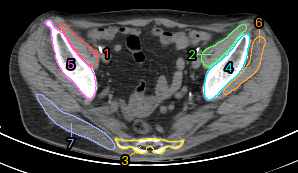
Axial CT, soft-tissue window.
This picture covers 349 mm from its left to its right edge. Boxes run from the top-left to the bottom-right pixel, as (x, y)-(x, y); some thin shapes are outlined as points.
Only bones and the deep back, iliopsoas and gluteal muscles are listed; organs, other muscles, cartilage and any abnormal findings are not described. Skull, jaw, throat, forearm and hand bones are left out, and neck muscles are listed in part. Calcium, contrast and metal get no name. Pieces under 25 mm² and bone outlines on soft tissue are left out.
The slice passes through the pelvis.
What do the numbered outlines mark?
1: right iliopsoas muscle
2: left iliopsoas muscle
3: sacrum
4: left iliac bone
5: right iliac bone
6: left gluteus minimus
7: right gluteus maximus
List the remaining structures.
Left gluteus maximus: outline (258, 103) (263, 103) (261, 112) (244, 126) (196, 145) (187, 144) (190, 138) (219, 118) (239, 113)
Left gluteus medius: outline (266, 42) (272, 46) (277, 58) (277, 71) (270, 88) (262, 97) (243, 107) (219, 112) (219, 106) (226, 99) (260, 72)
Right gluteus medius: outline (30, 38) (35, 40) (34, 57) (39, 67) (77, 102) (80, 111) (62, 107) (36, 90) (27, 80) (21, 65) (21, 52)
Right gluteus minimus: outline (42, 30) (47, 35) (54, 61) (74, 85) (76, 92) (58, 81) (41, 62) (37, 52) (37, 37)